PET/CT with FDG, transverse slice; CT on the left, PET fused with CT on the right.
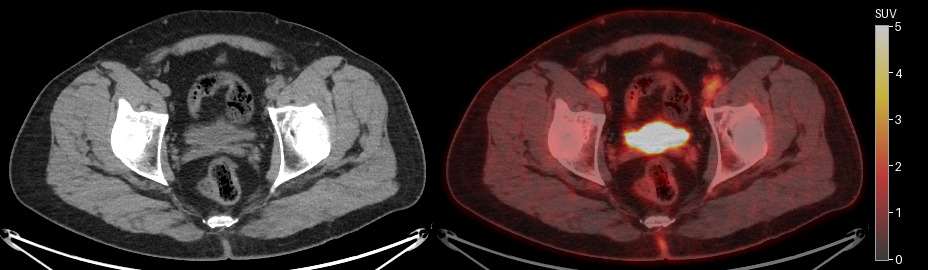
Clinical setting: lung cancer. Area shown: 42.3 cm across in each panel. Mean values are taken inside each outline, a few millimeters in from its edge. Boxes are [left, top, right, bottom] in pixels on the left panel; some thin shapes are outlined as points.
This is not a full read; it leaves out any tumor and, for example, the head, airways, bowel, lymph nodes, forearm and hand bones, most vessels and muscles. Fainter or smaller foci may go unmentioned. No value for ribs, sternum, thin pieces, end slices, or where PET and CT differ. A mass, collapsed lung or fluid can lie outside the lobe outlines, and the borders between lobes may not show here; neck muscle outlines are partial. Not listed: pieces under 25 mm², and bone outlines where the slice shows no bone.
The slice passes through the pelvis.
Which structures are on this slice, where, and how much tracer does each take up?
Urinary bladder [186, 120, 254, 147]: peak above SUV 5, the top of the scale. The left external iliac or femoral artery is at [276, 79, 285, 87]. Right external iliac artery: [150, 80, 159, 87]. The left external iliac or femoral vein is at [265, 85, 278, 99]. The right external iliac or femoral vein is at [158, 84, 170, 96]. Left gluteus maximus [247, 150, 394, 236]: SUVmean 0.6. Right gluteus maximus, outline 57,150 76,165 180,213 196,229 195,237 182,240 126,228 68,201 55,190 49,176 50,162, SUVmean 0.6. Left gluteus medius [350, 82, 383, 164]: SUVmean 0.7. Right gluteus medius, [52, 88, 87, 163], SUVmean 0.7. Left gluteus minimus, [333, 88, 356, 159], SUVmean 0.7. Right gluteus minimus [87, 97, 119, 165]: SUVmean 0.8. Left iliopsoas, [278, 68, 324, 104], SUVmean 0.7. The right iliopsoas is at [118, 73, 160, 111], SUVmean 0.7. The left ilium and acetabulum are at [269, 105, 329, 190], SUVmean 1.0. Right ilium and acetabulum [112, 100, 167, 184]: SUVmean 1.1. Coccyx or lowest sacrum at [207, 217, 234, 227]. The left femur is at [298, 120, 329, 149], SUVmean 0.6.